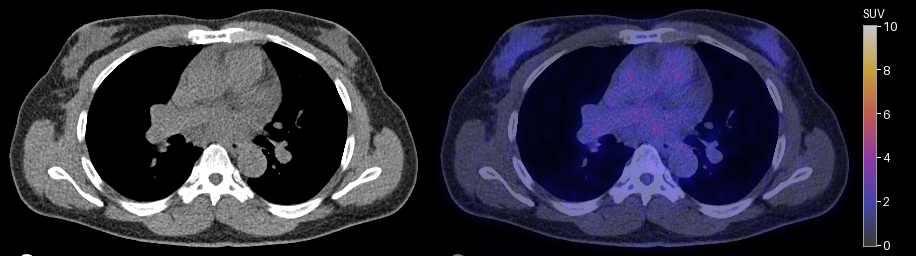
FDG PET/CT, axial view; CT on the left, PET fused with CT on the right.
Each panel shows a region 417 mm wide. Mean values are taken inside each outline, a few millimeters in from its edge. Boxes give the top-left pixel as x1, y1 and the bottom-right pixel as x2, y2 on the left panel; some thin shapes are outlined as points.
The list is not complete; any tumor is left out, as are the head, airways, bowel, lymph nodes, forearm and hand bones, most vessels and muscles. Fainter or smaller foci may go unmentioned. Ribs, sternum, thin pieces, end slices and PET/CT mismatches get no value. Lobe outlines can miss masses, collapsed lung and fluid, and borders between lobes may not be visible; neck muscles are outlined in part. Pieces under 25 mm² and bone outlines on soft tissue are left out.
Thoracic level.
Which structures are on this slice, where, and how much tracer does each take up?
The lower lobe of the left lung is at x1=249 y1=153 x2=337 y2=204, mean SUV 0.8. The lower lobe of the right lung is at x1=89 y1=140 x2=202 y2=201, mean SUV 0.7. Middle lobe of the right lung: x1=106 y1=105 x2=149 y2=141. The upper lobe of the left lung is at x1=264 y1=43 x2=346 y2=165, mean SUV 0.6. Upper lobe of the right lung x1=86 y1=45 x2=200 y2=147: mean SUV 0.5. The left atrium is at x1=212 y1=114 x2=232 y2=132. Aorta x1=187 y1=63 x2=226 y2=96 and x1=238 y1=148 x2=266 y2=176: mean SUV 2.1. The pulmonary trunk is at x1=230 y1=53 x2=262 y2=92, mean SUV 2.4. Pulmonary artery at x1=157 y1=120 x2=182 y2=136 and x1=280 y1=149 x2=288 y2=159. The left paraspinal muscles are at x1=218 y1=197 x2=260 y2=225, mean SUV 0.9. Right paraspinal muscles, x1=173 y1=196 x2=209 y2=225, mean SUV 0.8. Left scapula at outline 373,167 380,168 380,172 375,178 361,182 342,195 333,197 335,193 357,179 364,171. The right scapula is at outline 52,167 61,168 82,191 98,199 101,204 98,205 88,200 67,179 52,177 48,172. The sternum is at x1=198 y1=29 x2=230 y2=43. The vertebrae (parts of two levels) are at x1=183 y1=145 x2=246 y2=202 and x1=210 y1=193 x2=219 y2=204, mean SUV 1.8. Right ribs: x1=92 y1=53 x2=129 y2=90 and x1=78 y1=113 x2=86 y2=141 and x1=83 y1=157 x2=100 y2=190 and x1=178 y1=168 x2=197 y2=195 and x1=123 y1=197 x2=168 y2=215. Left ribs at x1=272 y1=36 x2=316 y2=61 and x1=337 y1=82 x2=351 y2=110 and x1=341 y1=137 x2=353 y2=170 and x1=234 y1=171 x2=253 y2=197 and x1=268 y1=199 x2=319 y2=216.